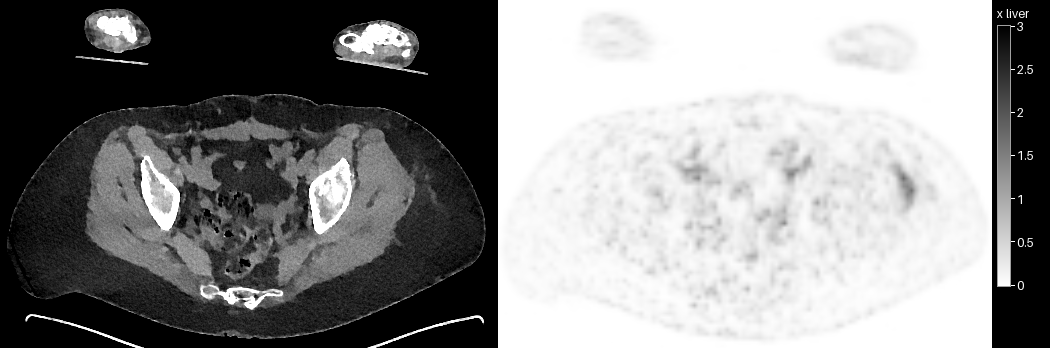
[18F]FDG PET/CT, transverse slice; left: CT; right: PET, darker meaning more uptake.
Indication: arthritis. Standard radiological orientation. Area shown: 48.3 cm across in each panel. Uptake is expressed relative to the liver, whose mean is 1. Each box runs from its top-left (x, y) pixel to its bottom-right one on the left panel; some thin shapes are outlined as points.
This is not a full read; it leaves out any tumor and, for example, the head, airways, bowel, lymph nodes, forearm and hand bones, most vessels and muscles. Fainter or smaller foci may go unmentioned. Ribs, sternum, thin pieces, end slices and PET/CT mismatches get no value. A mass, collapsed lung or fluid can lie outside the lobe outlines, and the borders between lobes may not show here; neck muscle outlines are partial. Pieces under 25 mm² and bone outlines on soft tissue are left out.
Pelvic level.
Left external iliac or femoral artery: (304, 149) to (314, 159). The right external iliac artery is at (178, 156) to (187, 167). Left external iliac or femoral vein at (295, 157) to (308, 175). Right external iliac vein at (184, 166) to (196, 181). Left gluteus maximus outline (392, 217) (390, 241) (380, 252) (303, 292) (294, 292) (295, 279) (324, 249) (347, 242): mean uptake 0.2 times the liver's. Right gluteus maximus outline (94, 206) (129, 236) (162, 248) (182, 263) (196, 280) (197, 293) (188, 293) (171, 279) (101, 245) (91, 228): mean uptake 0.2 times the liver's. Left gluteus medius, (341, 148) to (405, 235), mean uptake 0.3 times the liver's. The right gluteus medius is at (94, 149) to (131, 225), mean uptake 0.2 times the liver's. The left gluteus minimus is at (341, 152) to (371, 224), mean uptake 0.3 times the liver's. Right gluteus minimus, outline (121, 149) (130, 157) (134, 185) (150, 219) (138, 213) (124, 195) (117, 171), mean uptake 0.1 times the liver's. Left iliopsoas, (306, 135) to (351, 176), mean uptake 0.2 times the liver's. Right iliopsoas, (135, 136) to (182, 184), mean uptake 0.1 times the liver's. Left ilium and acetabulum, (308, 158) to (352, 233), mean uptake 0.3 times the liver's. The right ilium is at (141, 156) to (178, 230), mean uptake 0.3 times the liver's. Sacrum, (201, 285) to (281, 309), mean uptake 0.2 times the liver's.